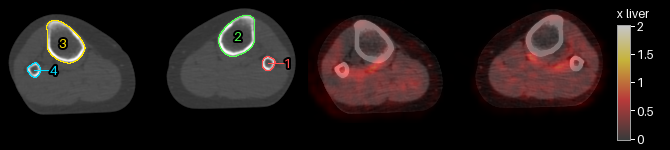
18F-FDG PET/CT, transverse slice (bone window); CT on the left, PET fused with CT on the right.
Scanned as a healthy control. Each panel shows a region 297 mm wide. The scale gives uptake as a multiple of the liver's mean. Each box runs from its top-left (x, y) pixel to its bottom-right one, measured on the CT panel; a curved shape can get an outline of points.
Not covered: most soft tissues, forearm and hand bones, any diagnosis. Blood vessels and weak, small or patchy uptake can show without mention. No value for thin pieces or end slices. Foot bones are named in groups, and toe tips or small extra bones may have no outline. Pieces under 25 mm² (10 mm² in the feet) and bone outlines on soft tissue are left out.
The slice passes through the lower legs.
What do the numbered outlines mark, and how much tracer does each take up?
1: left fibula
2: left tibia, mean uptake 0.1 times the liver's
3: right tibia, mean uptake 0.1 times the liver's
4: right fibula